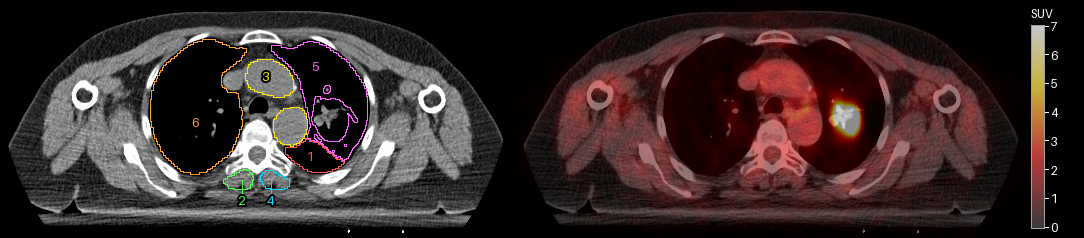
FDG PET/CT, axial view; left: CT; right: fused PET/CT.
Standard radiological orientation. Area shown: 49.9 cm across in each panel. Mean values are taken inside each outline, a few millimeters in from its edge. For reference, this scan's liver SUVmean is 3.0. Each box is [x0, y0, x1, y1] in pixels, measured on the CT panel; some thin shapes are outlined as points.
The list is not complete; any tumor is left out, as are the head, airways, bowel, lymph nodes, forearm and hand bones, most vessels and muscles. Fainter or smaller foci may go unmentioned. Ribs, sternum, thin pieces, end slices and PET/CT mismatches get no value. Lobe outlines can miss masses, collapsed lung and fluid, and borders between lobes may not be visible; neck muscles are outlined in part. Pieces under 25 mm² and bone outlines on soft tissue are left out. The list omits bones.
Chest.
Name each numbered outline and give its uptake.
1: left lower lobe, SUVmean 0.8, well below the liver
2: right deep back muscles, SUVmean 1.1
3: aorta, SUVmean 2.4, below the liver
4: left deep back muscles, SUVmean 0.9
5: left upper lobe, SUVmean 0.7, well below the liver
6: right upper lobe, SUVmean 0.6, well below the liver
There is a focus of increased uptake in the left lung field, in or next to the left upper lobe (peak above SUV 7, the top of the scale), at [316, 101, 345, 136].